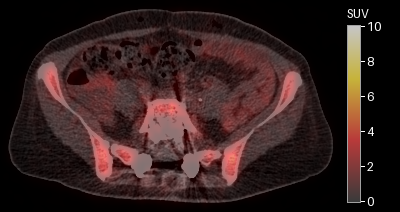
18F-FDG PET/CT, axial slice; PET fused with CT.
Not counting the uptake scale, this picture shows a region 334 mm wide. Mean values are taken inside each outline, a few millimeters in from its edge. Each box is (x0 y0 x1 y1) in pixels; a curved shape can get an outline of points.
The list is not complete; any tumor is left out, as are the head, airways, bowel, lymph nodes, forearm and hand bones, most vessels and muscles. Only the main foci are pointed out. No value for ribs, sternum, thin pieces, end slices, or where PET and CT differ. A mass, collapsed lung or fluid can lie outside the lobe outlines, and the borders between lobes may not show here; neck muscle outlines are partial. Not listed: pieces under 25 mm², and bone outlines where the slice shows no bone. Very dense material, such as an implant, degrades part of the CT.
The slice passes through the pelvis.
[{"structure": "right iliac artery", "location": "(138 84 150 93)"}, {"structure": "left iliac vein", "location": "(183 97 199 113)"}, {"structure": "right iliac vein", "location": "(138 94 148 105)"}, {"structure": "left deep back muscles", "location": "(172 178 217 190)"}, {"structure": "right deep back muscles", "location": "(118 174 157 186)"}, {"structure": "left gluteus medius", "location": "outline 297,97 302,98 302,111 293,133 253,162 241,166 241,157 251,138 282,114", "uptake": "SUVmean 0.6"}, {"structure": "right gluteus medius", "location": "outline 41,90 45,90 82,127 90,143 93,162 86,162 51,128 41,108", "uptake": "SUVmean 0.6"}, {"structure": "left psoas", "location": "(200 86 230 117)", "uptake": "SUVmean 0.7"}, {"structure": "left iliacus", "location": "outline 277,95 276,105 262,119 233,142 226,140 234,130 264,110"}, {"structure": "right psoas", "location": "(112 81 137 114)", "uptake": "SUVmean 0.6"}, {"structure": "right iliacus", "location": "outline 66,97 71,98 93,115 102,130 102,134 98,133 67,102"}, {"structure": "left hip bone", "location": "outline 291,70 300,78 293,99 276,116 258,126 245,141 237,161 236,179 228,185 221,173 224,149 245,137 272,113", "uptake": "SUVmean 2.9"}, {"structure": "right hip bone", "location": "outline 47,61 56,67 60,93 66,102 98,137 108,143 111,173 103,180 97,176 94,147 86,127 52,96 43,78 38,77 41,64", "uptake": "SUVmean 3.0"}, {"structure": "sacrum", "location": "(111 144 151 168) and (183 149 220 168)", "uptake": "SUVmean 2.1"}, {"structure": "vertebra", "location": "(140 100 196 145)", "uptake": "SUVmean 2.0"}]